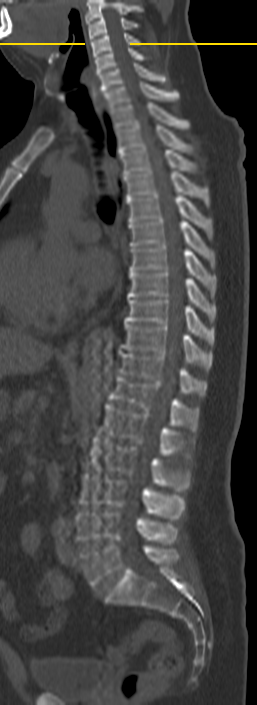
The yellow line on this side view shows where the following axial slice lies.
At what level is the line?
The line crosses the C4 vertebral body.
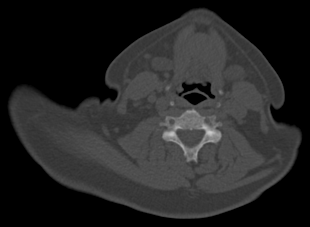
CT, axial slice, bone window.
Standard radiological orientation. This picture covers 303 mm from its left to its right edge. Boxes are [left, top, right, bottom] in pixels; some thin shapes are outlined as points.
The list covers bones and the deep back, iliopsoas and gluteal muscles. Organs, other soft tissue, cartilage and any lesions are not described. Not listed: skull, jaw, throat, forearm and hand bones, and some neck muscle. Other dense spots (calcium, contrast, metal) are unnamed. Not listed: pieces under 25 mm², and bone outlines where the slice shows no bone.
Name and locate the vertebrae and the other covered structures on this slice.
C4 vertebra: [161, 110, 221, 160]